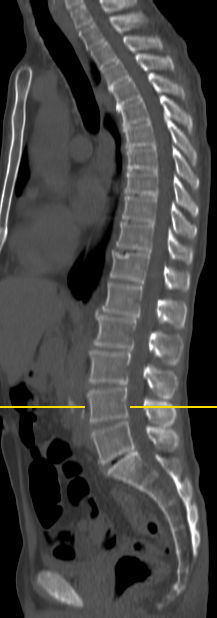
The yellow line on this side view shows where the following axial slice lies.
The line crosses the L4 vertebral body.
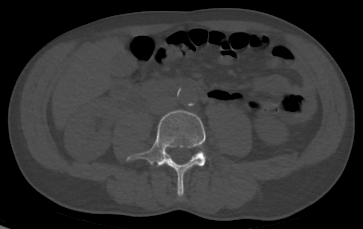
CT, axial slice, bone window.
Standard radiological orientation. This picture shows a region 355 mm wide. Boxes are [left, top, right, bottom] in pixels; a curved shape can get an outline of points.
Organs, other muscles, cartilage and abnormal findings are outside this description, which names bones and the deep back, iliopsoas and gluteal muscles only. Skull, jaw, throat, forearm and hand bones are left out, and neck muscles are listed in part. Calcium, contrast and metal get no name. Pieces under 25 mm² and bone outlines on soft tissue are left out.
L4 vertebra at outline 176,110 197,116 205,132 200,145 165,148 178,165 187,163 198,153 205,158 203,165 193,165 184,172 181,195 178,195 177,173 168,164 152,164 144,158 126,160 131,155 149,150 156,140 162,117. The left deep back muscles are at [188, 165, 255, 209]. Right deep back muscles at [108, 167, 175, 208]. The left psoas is at [207, 105, 250, 154]. The right psoas is at [113, 109, 152, 156].